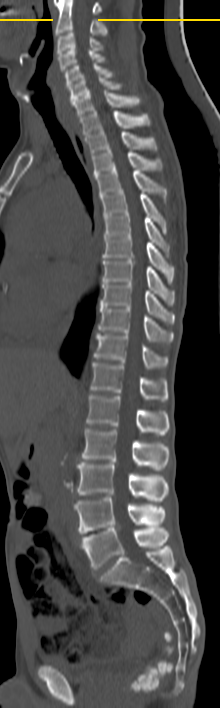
The yellow line on this side view shows where the following axial slice lies.
The line crosses the C2 vertebral body.
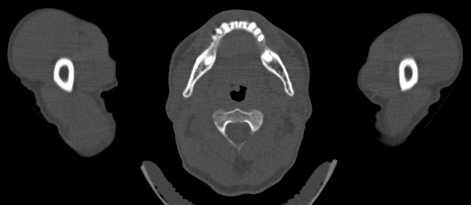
Transverse CT slice, bone window.
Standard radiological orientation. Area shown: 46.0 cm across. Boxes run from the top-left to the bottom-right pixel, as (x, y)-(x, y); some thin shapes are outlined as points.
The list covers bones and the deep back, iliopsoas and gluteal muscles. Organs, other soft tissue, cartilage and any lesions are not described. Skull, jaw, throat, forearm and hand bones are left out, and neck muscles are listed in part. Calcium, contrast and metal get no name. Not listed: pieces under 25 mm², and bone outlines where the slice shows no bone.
| Structure | Location |
|---|---|
| C2 vertebra | (212, 109)-(262, 136) |
| left humerus | (398, 55)-(418, 91) |
| right humerus | (53, 56)-(74, 92) |